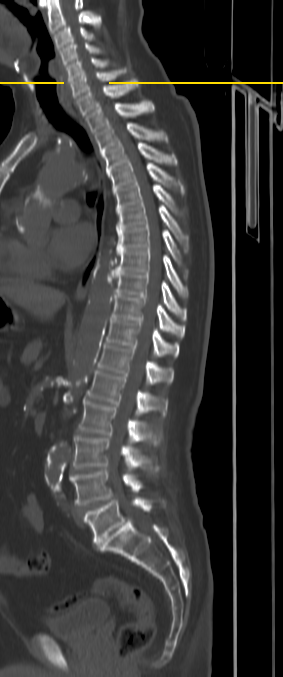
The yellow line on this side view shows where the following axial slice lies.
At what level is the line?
The line runs through the body of C6.
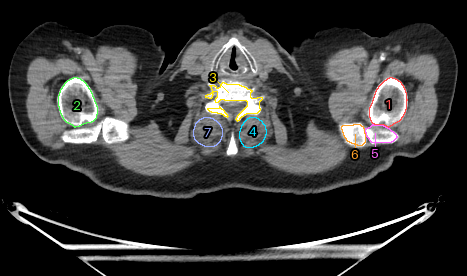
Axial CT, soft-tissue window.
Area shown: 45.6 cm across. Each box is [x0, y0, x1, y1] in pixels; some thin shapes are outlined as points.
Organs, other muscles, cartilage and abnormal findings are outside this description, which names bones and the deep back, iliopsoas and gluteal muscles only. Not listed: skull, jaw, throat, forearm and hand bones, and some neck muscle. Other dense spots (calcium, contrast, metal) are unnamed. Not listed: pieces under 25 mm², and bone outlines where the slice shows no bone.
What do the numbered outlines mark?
1: left humerus
2: right humerus
3: C6
4: left paraspinal muscles (part)
5: left scapula
6: left clavicle
7: right paraspinal muscles (part)
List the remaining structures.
Part of C7: [228, 140, 236, 153] and [206, 103, 218, 107]
Right clavicle: [102, 119, 127, 142]
Right scapula: [63, 121, 101, 142]